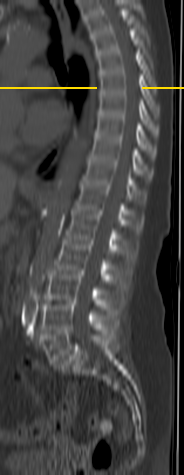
The yellow line on this side view shows where the following axial slice lies.
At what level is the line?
Level: T7.
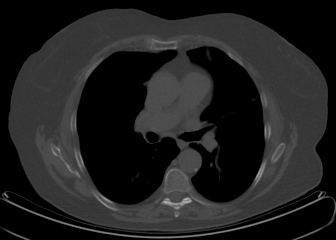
Axial CT, bone window.
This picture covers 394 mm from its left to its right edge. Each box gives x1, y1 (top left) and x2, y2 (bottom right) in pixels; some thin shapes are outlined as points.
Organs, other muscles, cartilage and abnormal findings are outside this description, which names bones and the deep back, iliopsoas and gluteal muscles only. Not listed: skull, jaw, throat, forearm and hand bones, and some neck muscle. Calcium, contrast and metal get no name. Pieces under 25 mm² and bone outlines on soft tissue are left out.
[{"structure": "part of T6", "location": "x1=174 y1=211 x2=178 y2=216"}, {"structure": "T7 vertebra", "location": "x1=164 y1=169 x2=187 y2=193 and x1=161 y1=199 x2=191 y2=209"}, {"structure": "left 4th rib", "location": "x1=229 y1=53 x2=243 y2=65"}, {"structure": "left 5th rib", "location": "x1=261 y1=93 x2=266 y2=107"}, {"structure": "left 6th rib", "location": "x1=265 y1=124 x2=270 y2=139"}, {"structure": "left 7th rib", "location": "x1=253 y1=161 x2=265 y2=187"}, {"structure": "left 8th rib", "location": "x1=189 y1=189 x2=210 y2=205"}, {"structure": "right 4th rib", "location": "x1=85 y1=59 x2=101 y2=77"}, {"structure": "right 5th rib", "location": "x1=71 y1=112 x2=75 y2=132"}, {"structure": "right 6th rib", "location": "x1=74 y1=149 x2=84 y2=171"}, {"structure": "right 7th rib", "location": "x1=92 y1=191 x2=118 y2=210"}, {"structure": "sternum", "location": "x1=152 y1=40 x2=177 y2=49"}, {"structure": "left scapula", "location": "x1=271 y1=144 x2=284 y2=161"}, {"structure": "right scapula", "location": "x1=52 y1=146 x2=78 y2=175"}, {"structure": "left deep back muscles", "location": "x1=181 y1=204 x2=210 y2=217"}, {"structure": "right deep back muscles", "location": "x1=143 y1=206 x2=172 y2=218"}]